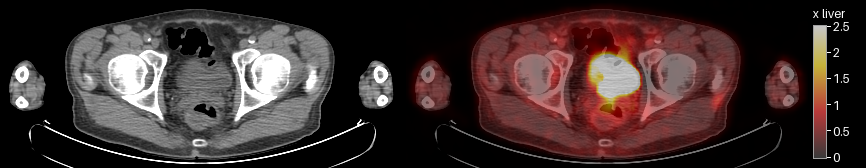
[18F]FDG PET/CT, axial slice; left: CT; right: fused PET/CT.
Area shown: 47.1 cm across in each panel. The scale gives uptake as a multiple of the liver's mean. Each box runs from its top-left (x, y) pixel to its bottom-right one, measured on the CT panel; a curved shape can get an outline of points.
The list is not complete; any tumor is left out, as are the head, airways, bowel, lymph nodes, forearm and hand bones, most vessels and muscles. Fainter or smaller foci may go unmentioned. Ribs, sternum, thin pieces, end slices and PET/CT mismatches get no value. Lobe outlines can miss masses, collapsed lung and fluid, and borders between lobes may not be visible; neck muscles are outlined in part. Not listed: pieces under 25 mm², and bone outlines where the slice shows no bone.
The slice passes through the pelvis.
On this slice:
Bladder: (181, 61) to (231, 91); peak above the display maximum of 2.5 x liver
Left external iliac or femoral artery: (248, 35) to (255, 43)
Right external iliac or femoral artery: (144, 34) to (150, 41)
Left external iliac or femoral vein: (239, 39) to (248, 48)
Right external iliac or femoral vein: (151, 39) to (158, 47)
Left gluteus maximus: outline (308, 95) (313, 95) (314, 100) (299, 125) (226, 147) (216, 144) (218, 138) (242, 124) (289, 101); about 0.3 x liver
Right gluteus maximus: outline (82, 92) (120, 104) (177, 137) (180, 145) (167, 147) (96, 122) (85, 108); about 0.3 x liver
Right gluteus medius: (71, 43) to (87, 85); about 0.4 x liver
Right gluteus minimus: (87, 59) to (96, 77)
Left iliopsoas muscle: (255, 31) to (282, 50); about 0.4 x liver
Right iliopsoas muscle: (119, 30) to (143, 48); about 0.4 x liver
Left pelvic bone around the acetabulum: (233, 49) to (275, 119); about 0.4 x liver
Right pelvic bone around the acetabulum: (123, 50) to (166, 117); about 0.5 x liver
Coccyx or lowest sacrum: (193, 139) to (205, 145)
Left femur: (251, 53) to (291, 94) and (307, 72) to (315, 89); about 0.1 x liver
Right femur: (108, 53) to (147, 94); about 0.3 x liver